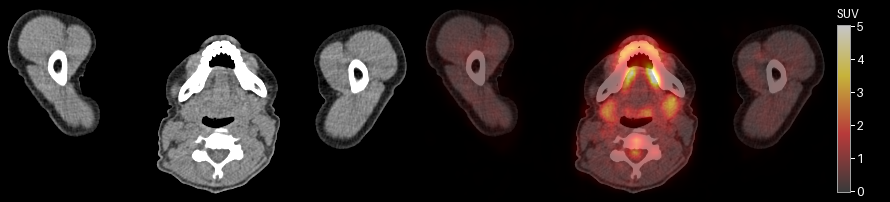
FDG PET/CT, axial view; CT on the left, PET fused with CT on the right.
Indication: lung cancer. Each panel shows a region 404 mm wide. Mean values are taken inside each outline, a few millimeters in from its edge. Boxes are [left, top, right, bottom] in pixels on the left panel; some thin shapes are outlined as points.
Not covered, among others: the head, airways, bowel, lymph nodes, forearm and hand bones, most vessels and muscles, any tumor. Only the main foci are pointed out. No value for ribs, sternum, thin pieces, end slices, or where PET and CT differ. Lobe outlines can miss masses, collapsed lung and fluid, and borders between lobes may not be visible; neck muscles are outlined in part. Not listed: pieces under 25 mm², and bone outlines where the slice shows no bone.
Level of the middle cervical spine.
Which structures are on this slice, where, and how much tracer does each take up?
Structures:
- Left humerus: [349, 59, 367, 93]; SUVmean 0.3
- Right humerus: [48, 50, 66, 85]; SUVmean 0.4
- Cervical vertebra: outline 212,134 237,139 233,144 239,145 242,151 241,158 225,162 221,168 222,176 215,175 214,178 215,168 210,162 192,158 192,154 199,153 207,154 215,163 228,158 231,150 227,147 206,147 204,139 195,143 199,137 207,139; SUVmean 1.7
There is a focus of increased uptake at the level of the middle of the neck, over 4 cm in front of the spine (peak above SUV 5, the top of the scale), at [227, 63, 242, 87]. A focus of increased uptake lies at the level of the middle of the neck, over 4 cm in front of the spine, near the midline, at [206, 66, 218, 87]; peak SUV 4.8 in this picture. Focal uptake at the level of the middle of the neck, left of the midline, in front of the spine, at [247, 97, 257, 115]: peak SUV 3.3 in this picture. A focus of increased uptake lies at the level of the middle of the neck, over 4 cm in front of the spine, near the midline, at [201, 43, 239, 58]; peak SUV 3.1 in this picture. A focus of increased uptake lies at the level of the middle of the neck, right of the midline, in front of the spine, at [185, 106, 193, 116]; peak SUV 2.8 in this picture.